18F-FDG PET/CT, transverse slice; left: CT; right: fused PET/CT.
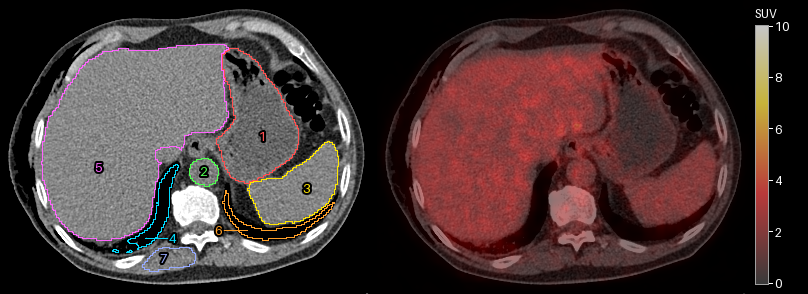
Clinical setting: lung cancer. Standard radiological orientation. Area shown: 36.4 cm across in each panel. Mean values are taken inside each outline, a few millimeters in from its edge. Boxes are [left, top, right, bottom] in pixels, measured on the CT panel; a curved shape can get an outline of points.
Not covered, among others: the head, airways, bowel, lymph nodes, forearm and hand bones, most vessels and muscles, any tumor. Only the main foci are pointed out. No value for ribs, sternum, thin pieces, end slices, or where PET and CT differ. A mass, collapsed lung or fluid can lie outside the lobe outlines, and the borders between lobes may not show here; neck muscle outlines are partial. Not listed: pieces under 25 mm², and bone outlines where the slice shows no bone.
Level of the lung bases and upper abdomen.
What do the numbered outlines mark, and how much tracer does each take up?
1: stomach, SUVmean 0.9
2: aorta, SUVmean 2.2
3: spleen, SUVmean 1.9
4: right lower lobe
5: liver, SUVmean 2.4
6: left lower lobe
7: right deep back muscles, SUVmean 0.8
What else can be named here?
Inferior vena cava: [156, 147, 180, 161]; SUVmean 1.8
Left deep back muscles: [205, 244, 261, 266]; SUVmean 0.8
Vertebra: [172, 187, 218, 224] and [182, 232, 217, 251]; SUVmean 1.7
Right ribs: [36, 119, 43, 144] and [36, 179, 46, 206] and [55, 225, 80, 251] and [115, 256, 141, 267]
Left ribs: [293, 47, 314, 69] and [338, 108, 349, 141] and [341, 165, 349, 192] and [304, 222, 326, 241] and [242, 240, 269, 252]